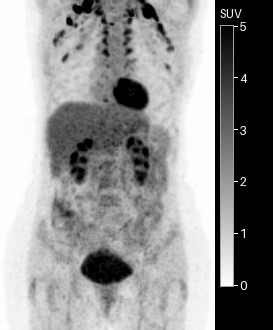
FDG PET of the trunk, maximum intensity projection, anterior view, from the shoulders to the upper thighs; darker means more uptake.
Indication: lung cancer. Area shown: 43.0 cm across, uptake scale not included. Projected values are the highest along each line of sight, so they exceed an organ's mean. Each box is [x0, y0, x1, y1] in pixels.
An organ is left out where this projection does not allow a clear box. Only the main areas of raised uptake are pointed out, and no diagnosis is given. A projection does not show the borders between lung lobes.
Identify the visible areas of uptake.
| Structure | Location | Uptake |
|---|---|---|
| heart | [86, 68, 150, 113] | peak above the display maximum of SUV 5 |
| liver | [45, 101, 148, 185] | around SUV 3.2 as projected |
| left kidney | [121, 131, 154, 191] | peak above the display maximum of SUV 5 |
| right kidney | [64, 131, 96, 186] | peak above the display maximum of SUV 5 |
| bladder | [80, 251, 133, 287] | peak above the display maximum of SUV 5 |
There is a focus of increased uptake in the lower neck, right of the midline (peak above the display maximum of SUV 5), at [71, 0, 93, 15]. A focus of increased uptake lies in the chest, left of the midline, at [136, 0, 159, 22]; peak above the display maximum of SUV 5. There is a focus of increased uptake in the lower neck or upper chest, right of the midline (peak above the display maximum of SUV 5), at [65, 16, 73, 26]. There is a focus of increased uptake in the lower neck or upper chest, left of the midline (peak above the display maximum of SUV 5), at [125, 8, 134, 17]. A focus of increased uptake lies in the lower neck or upper chest, right of the midline, at [92, 4, 101, 17]; peak above the display maximum of SUV 5. Focal uptake in the chest, left of the midline, at [156, 23, 165, 36]: peak above the display maximum of SUV 5.